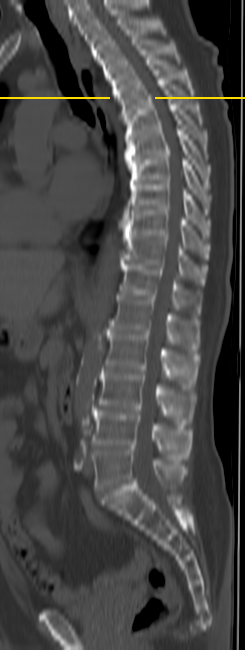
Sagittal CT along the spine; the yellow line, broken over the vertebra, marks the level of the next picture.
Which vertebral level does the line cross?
The line crosses the T5 vertebral body.
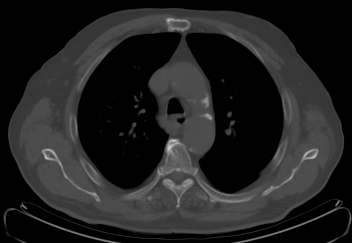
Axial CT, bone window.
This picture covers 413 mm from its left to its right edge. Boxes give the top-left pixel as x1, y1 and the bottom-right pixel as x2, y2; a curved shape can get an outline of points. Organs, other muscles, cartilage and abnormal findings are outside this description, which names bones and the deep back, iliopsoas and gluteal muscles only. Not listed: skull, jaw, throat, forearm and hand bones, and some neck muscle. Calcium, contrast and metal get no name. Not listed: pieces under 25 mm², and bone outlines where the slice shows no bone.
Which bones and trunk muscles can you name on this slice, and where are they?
The T5 vertebra is at x1=162 y1=142 x2=192 y2=174 and outline 163,182 175,186 183,186 189,183 192,184 182,193 177,205 175,193 167,188. The part of T6 is at x1=181 y1=179 x2=191 y2=185 and x1=199 y1=192 x2=206 y2=199 and x1=164 y1=179 x2=173 y2=183. Left rib 3: x1=228 y1=33 x2=262 y2=60. Left rib 4: x1=282 y1=94 x2=291 y2=121. The left rib 5 is at x1=272 y1=141 x2=286 y2=168. Left rib 6 at outline 197,174 217,192 226,195 248,193 251,198 236,203 212,201 194,178. Right rib 3: x1=78 y1=51 x2=106 y2=88. Right rib 4 at x1=70 y1=115 x2=76 y2=140. Right rib 5: x1=80 y1=160 x2=100 y2=185. Right rib 6: outline 157,173 163,176 143,199 130,199 127,196 147,186 155,178. Sternum at x1=166 y1=18 x2=189 y2=30. Left scapula: outline 311,149 317,149 317,154 314,158 304,160 289,180 263,194 270,186 279,185 286,180 299,164 304,153. The right scapula is at outline 47,148 54,151 65,174 79,187 94,192 99,200 71,183 64,176 56,161 46,159 42,150. Left paraspinal muscles at x1=183 y1=190 x2=210 y2=210. The right paraspinal muscles are at x1=144 y1=189 x2=174 y2=210.